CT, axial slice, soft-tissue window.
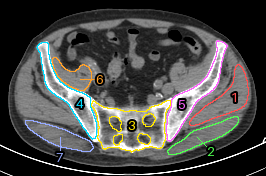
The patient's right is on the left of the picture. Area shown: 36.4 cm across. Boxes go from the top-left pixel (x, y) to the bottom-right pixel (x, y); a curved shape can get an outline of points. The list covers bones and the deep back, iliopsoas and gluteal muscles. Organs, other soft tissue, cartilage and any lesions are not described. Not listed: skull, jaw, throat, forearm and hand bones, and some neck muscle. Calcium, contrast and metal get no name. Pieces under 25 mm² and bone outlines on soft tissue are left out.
Pelvic level.
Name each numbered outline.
1: left gluteus medius
2: left gluteus maximus
3: sacrum
4: right ilium
5: left ilium
6: right iliopsoas
7: right gluteus maximus
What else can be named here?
Left deep back muscles: (142, 150) to (154, 156)
Right deep back muscles: (109, 148) to (125, 155)
Right gluteus medius: (16, 68) to (73, 122)
Left gluteus minimus: outline (226, 52) (229, 52) (235, 61) (227, 86) (213, 99) (199, 104) (199, 101) (219, 83)
Right gluteus minimus: outline (34, 57) (37, 58) (43, 82) (65, 106) (45, 96) (36, 86) (31, 66)
Left iliopsoas: (169, 48) to (215, 91)